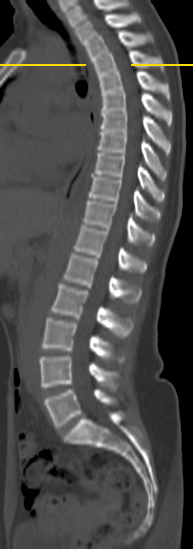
The yellow line on this side view shows where the following axial slice lies.
Level: T4.
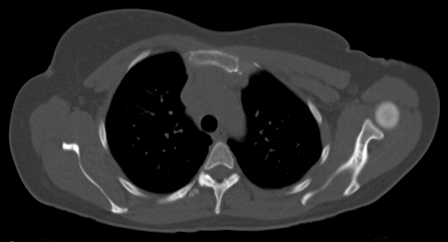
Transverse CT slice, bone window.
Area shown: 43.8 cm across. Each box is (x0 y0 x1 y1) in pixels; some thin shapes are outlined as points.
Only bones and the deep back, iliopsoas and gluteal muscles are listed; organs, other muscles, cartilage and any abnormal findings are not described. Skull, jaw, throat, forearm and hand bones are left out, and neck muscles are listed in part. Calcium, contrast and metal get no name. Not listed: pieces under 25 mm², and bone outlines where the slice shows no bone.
| Structure | Location |
|---|---|
| T4 | (206 142 232 168) and outline 232,177 237,177 237,181 222,194 218,213 216,213 215,191 209,185 199,184 199,180 208,179 222,183 |
| part of T5 | (189 189 197 195) and (203 174 212 179) |
| left rib 2 | (309 102 320 124) |
| left rib 3 | (320 145 328 164) |
| left rib 4 | (286 179 309 193) |
| right rib 2 | (126 51 149 71) |
| right rib 3 | (99 122 106 150) |
| right rib 4 | (119 177 146 196) |
| right rib 5 | (159 184 192 201) |
| sternum | (189 50 240 72) |
| left humerus | (371 99 401 131) |
| left scapula | outline 367,118 384,134 367,145 369,161 359,176 358,188 344,194 351,175 342,171 303,203 305,189 321,184 348,158 |
| right scapula | outline 63,142 77,143 80,162 86,173 115,203 127,207 126,211 110,210 107,198 83,173 77,155 62,147 |
| left paraspinal muscles | (224 186 251 210) |
| right paraspinal muscles | (187 189 214 210) |